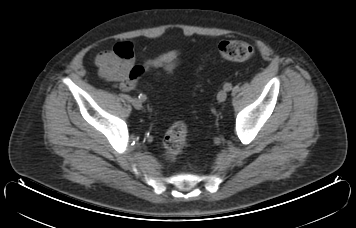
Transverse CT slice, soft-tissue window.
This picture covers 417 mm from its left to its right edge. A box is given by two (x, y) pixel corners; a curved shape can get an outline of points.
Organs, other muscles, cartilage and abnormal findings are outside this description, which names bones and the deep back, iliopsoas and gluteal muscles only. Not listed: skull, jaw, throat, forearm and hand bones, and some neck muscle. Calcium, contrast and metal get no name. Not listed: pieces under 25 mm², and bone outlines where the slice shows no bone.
The slice passes through the pelvis.
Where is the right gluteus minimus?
Outline (61, 89) (69, 94) (78, 112) (105, 137) (107, 144) (96, 140) (73, 123) (59, 97) (58, 92).
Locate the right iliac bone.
Outline (65, 78) (86, 93) (102, 110) (125, 124) (125, 150) (116, 150) (108, 138) (83, 117) (77, 101) (62, 80).
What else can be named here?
Left gluteus maximus: (221, 142)-(306, 195)
Left iliopsoas muscle: (231, 62)-(276, 109)
Left iliac bone: (236, 78)-(278, 144)
Sacrum: (147, 175)-(221, 197)
Left gluteus minimus: outline (288, 77) (297, 79) (288, 112) (271, 131) (262, 134) (263, 127) (279, 103) (282, 83)
Right gluteus maximus: outline (57, 148) (80, 151) (100, 160) (144, 184) (152, 196) (148, 199) (142, 198) (89, 180) (69, 170) (56, 153)
Right iliopsoas muscle: (78, 81)-(129, 118)
Left gluteus medius: (257, 80)-(313, 149)
Right gluteus medius: (45, 96)-(92, 148)